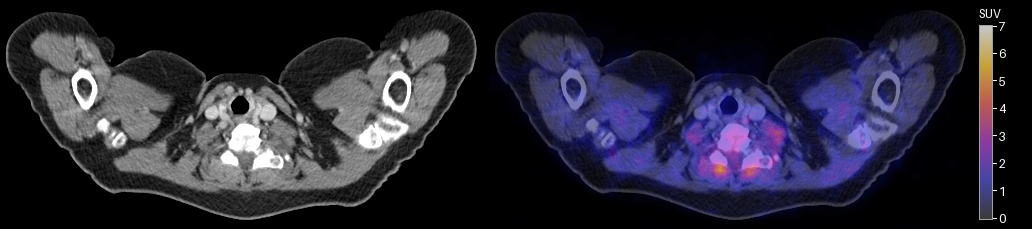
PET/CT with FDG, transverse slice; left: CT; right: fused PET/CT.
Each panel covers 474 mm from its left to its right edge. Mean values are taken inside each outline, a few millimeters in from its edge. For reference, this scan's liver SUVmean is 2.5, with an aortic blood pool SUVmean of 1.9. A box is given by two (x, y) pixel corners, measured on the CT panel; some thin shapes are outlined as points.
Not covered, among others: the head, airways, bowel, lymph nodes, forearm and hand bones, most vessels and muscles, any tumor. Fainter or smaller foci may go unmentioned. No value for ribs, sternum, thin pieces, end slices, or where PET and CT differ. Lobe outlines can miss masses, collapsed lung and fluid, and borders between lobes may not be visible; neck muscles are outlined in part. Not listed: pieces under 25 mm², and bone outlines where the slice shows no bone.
The slice passes through the lower neck.
[{"structure": "left thyroid lobe", "location": "(253, 104)-(261, 120)"}, {"structure": "right thyroid lobe", "location": "(219, 103)-(229, 120)"}, {"structure": "left deep back muscles (part)", "location": "(252, 167)-(283, 188)", "uptake": "SUVmean 1.6 away from the focus"}, {"structure": "right deep back muscles (part)", "location": "(211, 165)-(240, 186)"}, {"structure": "left clavicle", "location": "(355, 126)-(381, 147)", "uptake": "SUVmean 1.7"}, {"structure": "right clavicle", "location": "(113, 134)-(125, 145)"}, {"structure": "left humerus", "location": "(383, 70)-(410, 113)", "uptake": "SUVmean 0.7"}, {"structure": "right humerus", "location": "(72, 69)-(96, 110)", "uptake": "SUVmean 0.9"}, {"structure": "left scapula", "location": "(374, 115)-(407, 142)"}, {"structure": "right scapula", "location": "(97, 120)-(108, 132)"}, {"structure": "vertebrae (parts of two levels)", "location": "(229, 125)-(260, 151) and (220, 152)-(237, 163) and (254, 152)-(282, 168)", "uptake": "SUVmean 2.6"}]
There is a focus of increased uptake at the edge of the right deep back muscles (peak SUV 5.0 in this picture), at (225, 163)-(236, 173). There is a focus of increased uptake at the edge of the left deep back muscles (peak SUV 4.2 in this picture), at (257, 165)-(266, 175).